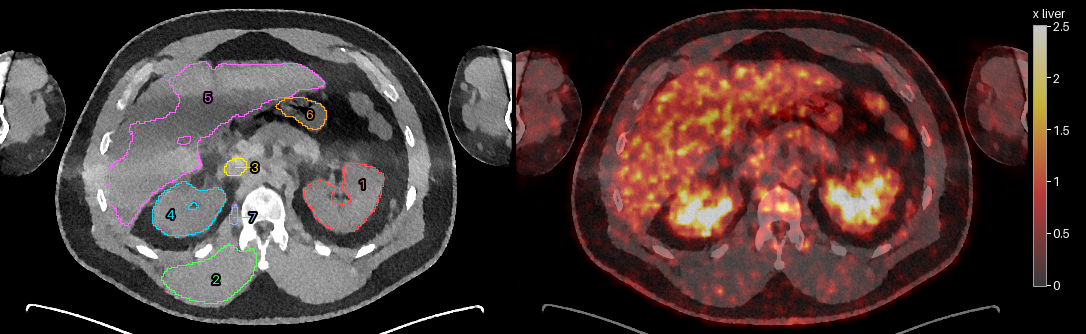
18F-FDG PET/CT, axial slice; CT on the left, PET fused with CT on the right.
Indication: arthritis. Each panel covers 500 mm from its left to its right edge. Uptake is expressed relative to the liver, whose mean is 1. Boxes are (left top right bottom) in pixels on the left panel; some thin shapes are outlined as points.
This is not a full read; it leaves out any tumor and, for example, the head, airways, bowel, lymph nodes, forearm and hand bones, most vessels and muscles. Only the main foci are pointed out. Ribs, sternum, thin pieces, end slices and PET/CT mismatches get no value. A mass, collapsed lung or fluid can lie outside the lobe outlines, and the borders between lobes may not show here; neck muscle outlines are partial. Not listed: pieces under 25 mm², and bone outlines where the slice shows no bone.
The slice passes through the abdomen.
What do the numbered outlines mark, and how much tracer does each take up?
1: left kidney, about 1.9 x liver
2: right paraspinal muscles, about 0.2 x liver
3: IVC, about 0.9 x liver
4: right kidney, about 2.1 x liver
5: liver, mean uptake on this slice 1.0 times the whole liver's mean
6: stomach with its contents, about 0.8 x liver
7: right psoas muscle
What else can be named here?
Pancreas: (235 121 317 156); about 0.8 x liver
Aorta: (267 164 287 186); about 0.8 x liver
Portal or splenic vein: (252 144 263 154) and (278 143 287 151)
Left paraspinal muscles: (271 242 357 298); about 0.2 x liver
Left humerus: (505 103 511 131)
Right humerus: (0 103 8 143)
Vertebra: (238 187 291 249); about 0.9 x liver
Right ribs: (100 133 110 153) and (98 190 105 210) and (137 245 156 258) and (195 245 211 257)
Left ribs: (385 87 397 100) and (406 127 413 146) and (406 188 414 209) and (357 244 373 257) and (315 245 330 254)
Increased uptake in or close to the left kidney lies at (314 178 366 221); peak above the display maximum of 2.5 x liver. On PET there is increased uptake at (161 198 215 235) and (166 193 170 201), in or next to the right kidney (brightest of these: peak above the display maximum of 2.5 x liver).